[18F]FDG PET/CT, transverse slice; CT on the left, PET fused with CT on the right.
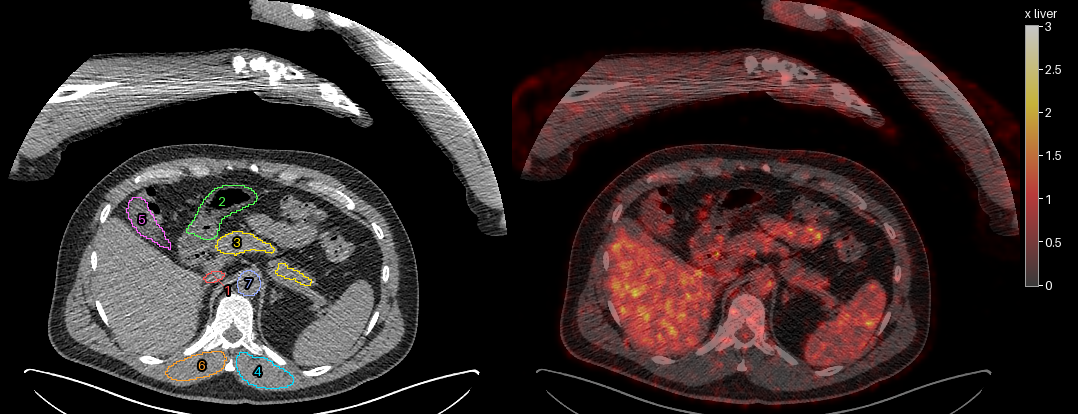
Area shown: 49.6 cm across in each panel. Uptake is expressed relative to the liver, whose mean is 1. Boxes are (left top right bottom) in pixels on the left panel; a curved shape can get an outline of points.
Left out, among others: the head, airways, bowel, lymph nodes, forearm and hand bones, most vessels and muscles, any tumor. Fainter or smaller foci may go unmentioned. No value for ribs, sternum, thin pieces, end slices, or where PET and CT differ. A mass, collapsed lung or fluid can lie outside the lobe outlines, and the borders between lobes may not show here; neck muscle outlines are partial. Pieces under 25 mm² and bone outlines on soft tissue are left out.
Abdomen.
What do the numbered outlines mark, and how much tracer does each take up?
1: inferior vena cava
2: stomach, mean uptake 0.2 times the liver's
3: pancreas, mean uptake 0.7 times the liver's
4: left deep back muscles, mean uptake 0.1 times the liver's
5: gallbladder, mean uptake 0.5 times the liver's
6: right deep back muscles, mean uptake 0.2 times the liver's
7: aorta, mean uptake 0.7 times the liver's
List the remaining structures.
Left adrenal gland: (271 290 277 304)
Right adrenal gland: (200 285 208 301)
Liver: (97 214 202 355); mean uptake on this slice 1.0 times the whole liver's mean
Spleen: (292 280 373 365); mean uptake 0.7 times the liver's
Portal and splenic vein: outline 274,274 294,280 300,285 310,286 312,290 317,291 323,297 320,309 312,309 315,304 313,299 281,284 274,278 and (203 259 221 269)
Vertebrae (parts of two levels): (205 294 261 354) and (225 360 233 370); mean uptake 0.7 times the liver's
Right ribs: (100 206 109 222) and (91 254 96 270) and (96 301 107 325) and (184 326 213 354) and (142 357 161 364)
Left ribs: (373 223 383 237) and (382 266 387 280) and (367 312 376 334) and (259 346 284 364) and (304 366 329 376)